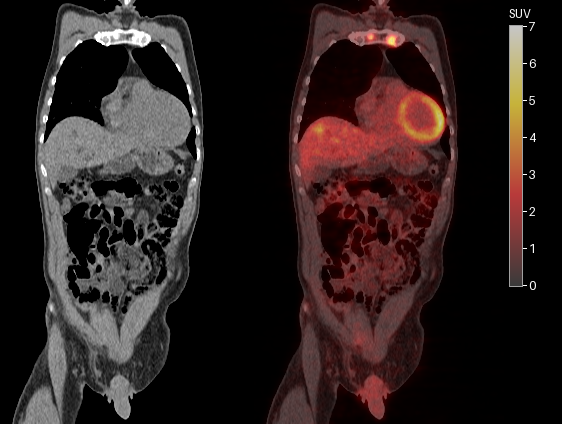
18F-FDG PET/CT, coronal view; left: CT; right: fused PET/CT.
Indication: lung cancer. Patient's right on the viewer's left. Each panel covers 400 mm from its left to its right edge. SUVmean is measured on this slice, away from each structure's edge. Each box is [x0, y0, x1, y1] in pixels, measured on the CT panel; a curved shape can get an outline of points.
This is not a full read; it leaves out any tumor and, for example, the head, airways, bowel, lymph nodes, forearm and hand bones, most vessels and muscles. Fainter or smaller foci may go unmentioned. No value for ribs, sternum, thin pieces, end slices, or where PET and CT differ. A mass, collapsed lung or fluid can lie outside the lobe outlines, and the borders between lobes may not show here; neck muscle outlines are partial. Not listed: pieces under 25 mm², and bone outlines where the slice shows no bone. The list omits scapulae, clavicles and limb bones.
The plane lies in the front part of the trunk.
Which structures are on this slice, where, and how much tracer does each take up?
The gallbladder is at [57, 165, 77, 181], SUVmean about 0.9, below the liver. Liver, [43, 116, 141, 188], SUVmean about 2.1. Left lower lobe at [193, 146, 195, 157]. The right lower lobe is at [43, 128, 50, 138]. The right middle lobe is at [46, 86, 108, 127], SUVmean about 0.5, well below the liver. Left upper lobe outline 151,43 157,43 163,49 179,73 187,90 190,110 181,97 151,82 133,57 132,53 135,49 144,49 and [186, 129, 194, 153]: SUVmean about 0.3, well below the liver. Right upper lobe, [55, 41, 126, 91], SUVmean about 0.3, well below the liver. The stomach is at [100, 144, 173, 175], SUVmean about 1.1, below the liver. Myocardium, outline 160,92 165,92 176,98 188,116 190,130 185,140 176,145 164,145 158,142 149,134 145,125 145,107 148,101, SUVmean about 3.4, above the liver. Right atrium, [102, 90, 118, 117], SUVmean about 1.4, below the liver. Left ventricle [155, 98, 184, 140]: SUVmean about 2.4, similar to the liver. The right ventricle is at [111, 84, 155, 138], SUVmean about 1.7, below the liver. Aorta: [118, 81, 121, 83]. The pulmonary artery is at [134, 79, 146, 83]. Sternum at [108, 28, 140, 44]. Right ribs: [95, 32, 102, 42] and [73, 41, 80, 46] and [60, 56, 64, 65] and [52, 77, 55, 83] and [48, 98, 51, 104] and [43, 116, 47, 123] and [40, 135, 42, 142] and [41, 163, 45, 173]. Left ribs at [146, 36, 149, 42] and [161, 45, 166, 52] and [175, 64, 179, 72] and [186, 84, 190, 93] and [191, 107, 194, 113] and [195, 126, 198, 134] and [196, 148, 199, 158].
Focal uptake at the edge of the sternum, at [134, 38, 140, 46]: peak SUV 5.6 in this picture.
Further areas of uptake in the abdomen or pelvis: [64, 128, 66, 130]; peak SUV 4.2 in this picture.